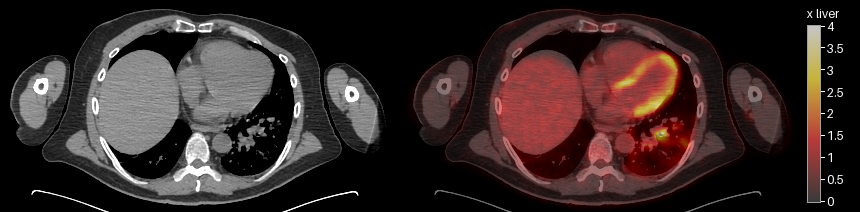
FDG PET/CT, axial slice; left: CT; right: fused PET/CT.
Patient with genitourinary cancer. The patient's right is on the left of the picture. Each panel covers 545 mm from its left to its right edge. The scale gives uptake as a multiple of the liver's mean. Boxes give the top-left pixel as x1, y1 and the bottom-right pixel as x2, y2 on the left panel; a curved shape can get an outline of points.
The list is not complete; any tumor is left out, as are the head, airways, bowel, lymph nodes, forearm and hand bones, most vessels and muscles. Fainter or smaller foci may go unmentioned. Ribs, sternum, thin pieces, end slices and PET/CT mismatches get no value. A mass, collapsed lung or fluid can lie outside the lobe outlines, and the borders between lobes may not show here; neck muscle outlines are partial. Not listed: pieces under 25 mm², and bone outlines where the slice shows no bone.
Level of the lung bases and upper abdomen.
The liver is at x1=99 y1=51 x2=177 y2=152, mean uptake on this slice 1.0 times the whole liver's mean. Lower lobe of the left lung, x1=248 y1=106 x2=290 y2=151 and x1=221 y1=153 x2=253 y2=175 and x1=239 y1=126 x2=244 y2=132 and x1=261 y1=122 x2=268 y2=126, about 0.6 x liver away from the foci. Lower lobe of the right lung, x1=111 y1=119 x2=190 y2=178, about 0.5 x liver. The middle lobe of the right lung is at x1=110 y1=32 x2=196 y2=70, about 0.1 x liver. The upper lobe of the left lung is at outline 248,43 263,48 282,63 289,80 292,97 291,112 276,106 259,105 269,96 275,70 269,58, about 0.3 x liver. Heart muscle, outline 248,52 266,55 272,65 273,76 268,90 253,108 245,112 234,113 233,107 253,98 262,87 267,77 265,63 257,56 250,56 238,66 231,77 215,82 211,87 210,82 237,57, about 2.2 x liver. Left atrium x1=194 y1=93 x2=230 y2=120: about 1.0 x liver. Right atrium, x1=176 y1=63 x2=204 y2=105, about 0.8 x liver. Left ventricle, x1=211 y1=57 x2=266 y2=108, about 1.3 x liver. Right ventricle, x1=197 y1=41 x2=248 y2=82, about 0.8 x liver. Aorta x1=211 y1=134 x2=230 y2=152: about 0.9 x liver. Left paraspinal muscles x1=202 y1=175 x2=235 y2=192: about 0.3 x liver. Right paraspinal muscles, x1=161 y1=175 x2=194 y2=191, about 0.3 x liver. Left humerus, x1=345 y1=86 x2=358 y2=101, about 0.2 x liver. The right humerus is at x1=34 y1=78 x2=48 y2=94, about 0.3 x liver. The sternum is at x1=179 y1=20 x2=212 y2=32. Vertebrae (parts of two levels), x1=186 y1=134 x2=209 y2=161 and x1=174 y1=166 x2=220 y2=180 and x1=195 y1=181 x2=199 y2=190, about 0.9 x liver. Right ribs at x1=110 y1=48 x2=118 y2=56 and x1=98 y1=68 x2=105 y2=80 and x1=92 y1=98 x2=97 y2=113 and outline 100,136 105,140 122,170 134,180 143,182 134,182 124,176 114,166 101,143. Left ribs at x1=279 y1=54 x2=287 y2=62 and x1=291 y1=75 x2=296 y2=86 and x1=294 y1=102 x2=300 y2=116 and outline 289,140 290,146 279,164 265,177 256,180 266,174 277,164 282,151.
A focus of increased uptake lies in the chest, left of the midline, next to the lower lobe of the left lung, at x1=251 y1=127 x2=270 y2=144; up to 3.8 x liver. Focal uptake at the edge of the lower lobe of the left lung, at x1=275 y1=137 x2=287 y2=149: up to 2.1 x liver. Focal uptake at the edge of the lower lobe of the left lung, at x1=269 y1=124 x2=276 y2=129: up to 1.7 x liver.